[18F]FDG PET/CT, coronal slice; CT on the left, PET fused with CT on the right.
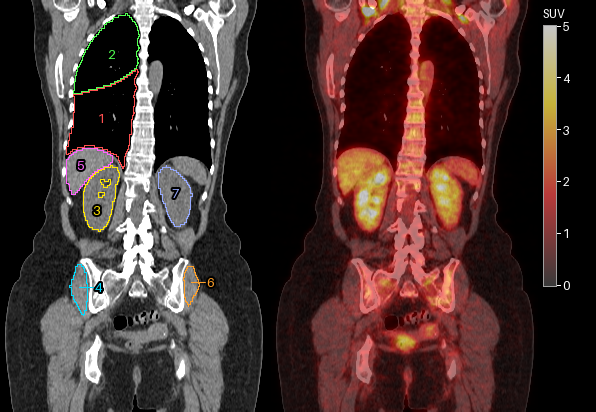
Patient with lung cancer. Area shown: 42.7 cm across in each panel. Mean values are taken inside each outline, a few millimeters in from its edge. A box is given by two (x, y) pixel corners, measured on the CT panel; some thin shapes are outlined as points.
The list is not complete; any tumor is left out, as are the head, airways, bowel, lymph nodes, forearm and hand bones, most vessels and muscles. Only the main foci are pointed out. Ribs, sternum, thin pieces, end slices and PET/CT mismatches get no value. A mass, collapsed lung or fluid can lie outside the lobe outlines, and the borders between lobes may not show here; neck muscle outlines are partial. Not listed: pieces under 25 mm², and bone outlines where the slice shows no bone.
The plane lies in the back part of the trunk.
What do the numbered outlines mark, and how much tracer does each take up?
1: lower lobe of the right lung, mean SUV 0.6, well below the liver
2: upper lobe of the right lung, mean SUV 0.5, well below the liver
3: right kidney, mean SUV 3.7, above the liver
4: right gluteus medius, mean SUV 0.8
5: liver, mean SUV 2.8
6: left gluteus medius, mean SUV 0.8
7: left kidney, mean SUV 3.5, above the liver
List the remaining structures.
Lower lobe of the left lung: (154, 71)-(211, 169); mean SUV 0.6, well below the liver
Upper lobe of the left lung: (148, 17)-(206, 85); mean SUV 0.6, well below the liver
Spleen: (172, 157)-(207, 184); mean SUV 2.0, below the liver
Aorta: (148, 60)-(162, 96); mean SUV 2.0, below the liver
Left paraspinal muscles: (153, 234)-(175, 256)
Left gluteus maximus: (189, 294)-(225, 411); mean SUV 0.7
Right gluteus maximus: (42, 296)-(79, 411); mean SUV 0.7
Right psoas muscle: (112, 185)-(123, 226); mean SUV 1.0
Left iliac bone: (166, 258)-(187, 312); mean SUV 2.2
Left ischium: (176, 360)-(184, 377)
Left pelvic bone: (171, 341)-(173, 347)
Right iliac bone: (80, 258)-(105, 312); mean SUV 1.8
Right pelvic bone: (85, 335)-(100, 383); mean SUV 1.3
Sacrum: (101, 270)-(129, 304) and (143, 268)-(169, 304) and (129, 281)-(145, 297); mean SUV 1.9
Left clavicle: (184, 6)-(193, 14)
Right clavicle: (97, 0)-(104, 8)
Left humerus: (210, 0)-(234, 20); mean SUV 0.6
Right humerus: (53, 0)-(79, 12); mean SUV 0.6
Left scapula: outline (197, 7) (200, 7) (203, 11) (207, 11) (208, 9) (211, 9) (212, 12) (219, 19) (221, 19) (223, 21) (220, 27) (218, 28) (218, 31) (216, 34) (216, 38) (215, 39) (217, 61) (218, 62) (218, 89) (217, 93) (216, 93) (216, 88) (217, 87) (218, 69) (216, 66) (216, 56) (215, 55) (215, 47) (213, 42) (213, 37) (207, 26) (205, 25) (205, 22) (203, 20) (197, 20) (195, 18) (194, 11); mean SUV 1.3
Right scapula: (55, 54)-(62, 96) and (63, 7)-(78, 21) and (87, 0)-(93, 6); mean SUV 1.5
Vertebrae (parts of 18 levels): (134, 0)-(152, 5) and (158, 0)-(162, 1) and (134, 6)-(152, 18) and (136, 17)-(150, 29) and (140, 30)-(149, 40) and (140, 41)-(147, 53) and (139, 54)-(147, 66) and (137, 67)-(147, 80) and (136, 82)-(150, 95) and (136, 96)-(151, 109) and (132, 109)-(153, 123) and (132, 125)-(154, 139) and (128, 140)-(154, 158) and (125, 157)-(152, 177) and (125, 178)-(148, 196) and (126, 200)-(131, 211) and (143, 200)-(153, 212) and (137, 215)-(150, 244) and outline (127, 217) (129, 217) (134, 228) (134, 233) (131, 236) (131, 244) (129, 246) (127, 230) (123, 229) (122, 231) (119, 231) (116, 229) and (162, 227)-(164, 231) and outline (149, 232) (152, 236) (152, 244) (147, 249) (149, 253) (147, 263) (137, 250) (131, 258) (131, 263) (129, 263) (127, 249) (123, 246) (124, 234) (126, 244) (130, 249) (140, 243) (147, 249) (150, 241) and (118, 253)-(135, 269) and (139, 255)-(153, 271); mean SUV 2.3
Right ribs: (102, 15)-(112, 23) and (87, 34)-(92, 40) and (79, 49)-(83, 55) and (73, 64)-(76, 70) and (69, 77)-(73, 85) and (69, 90)-(72, 96) and (69, 103)-(73, 111) and (68, 120)-(72, 128) and (63, 140)-(65, 149) and (62, 169)-(64, 177) and (66, 199)-(70, 203)
Left ribs: (156, 7)-(179, 20) and (187, 28)-(193, 35) and (198, 43)-(203, 51) and (204, 58)-(207, 65) and (207, 71)-(211, 78) and (208, 86)-(211, 93) and (208, 101)-(211, 109) and (208, 118)-(211, 126) and (210, 140)-(213, 147) and (210, 165)-(213, 173) and (202, 193)-(206, 199)
Increased uptake in or close to the left kidney lies at (165, 184)-(174, 190), (169, 199)-(176, 203) and (171, 174)-(176, 179); highest among them: peak above the display maximum of SUV 5. Increased uptake in or close to the right kidney lies at (87, 189)-(96, 205), (90, 208)-(105, 218) and (102, 172)-(113, 183); highest among them: peak above the display maximum of SUV 5.
There is a focus of increased uptake in the lower neck, right of the midline, next to the right clavicle (peak above the display maximum of SUV 5), at (91, 7)-(103, 16). There is a focus of increased uptake in the lower neck, right of the midline (peak above the display maximum of SUV 5), at (109, 0)-(116, 6). Focal uptake in the lower neck or upper chest, left of the midline, next to the left scapula and the left clavicle, at (188, 15)-(194, 21): peak above the display maximum of SUV 5. A focus of increased uptake lies in the lower neck, left of the midline, at (173, 0)-(176, 1); SUV up to 4.0 here.